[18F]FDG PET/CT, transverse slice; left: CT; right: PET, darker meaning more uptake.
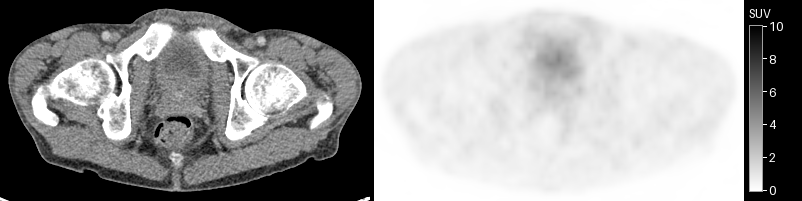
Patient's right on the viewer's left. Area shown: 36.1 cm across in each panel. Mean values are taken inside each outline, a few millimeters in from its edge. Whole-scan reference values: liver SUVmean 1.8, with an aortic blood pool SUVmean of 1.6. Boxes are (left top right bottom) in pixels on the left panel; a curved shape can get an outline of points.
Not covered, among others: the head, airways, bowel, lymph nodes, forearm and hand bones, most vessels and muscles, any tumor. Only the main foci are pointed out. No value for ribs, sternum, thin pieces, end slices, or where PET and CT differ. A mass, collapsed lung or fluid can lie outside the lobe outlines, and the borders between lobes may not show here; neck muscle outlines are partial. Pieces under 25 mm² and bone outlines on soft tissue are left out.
Pelvic level.
Outlined structures:
Bladder: (160 44 204 82); SUV up to 4.8 here
Left femoral artery: (257 37 265 45)
Right femoral artery: (101 31 109 39)
Left femoral vein: (244 37 256 48)
Right femoral vein: (110 32 119 40)
Left gluteus maximus: (187 129 319 181); mean SUV 0.7
Right gluteus maximus: (43 126 162 177); mean SUV 0.6
Right gluteus medius: (15 72 32 100); mean SUV 0.8
Left iliopsoas muscle: (267 37 300 62); mean SUV 0.9
Right iliopsoas muscle: (67 32 100 53); mean SUV 0.8
Left pelvic bone: outline 198,28 212,29 227,46 257,60 240,83 240,96 244,100 248,98 266,119 237,141 232,141 226,134 235,71 229,60 210,59 193,42 190,31; mean SUV 1.0
Right acetabulum, ischium and pubis: outline 157,21 171,26 174,34 156,57 146,59 133,54 129,58 126,65 129,133 122,139 110,139 104,131 98,109 104,100 121,93 123,80 115,65 107,60 107,55 125,51; mean SUV 1.2
Coccyx or lowest sacrum: (172 154 180 165)
Left femur: (246 63 308 115) and (311 96 331 128); mean SUV 0.6
Right femur: (31 58 114 125); mean SUV 0.6
On PET there is increased uptake at (172 53 188 66), in or next to the bladder (SUV up to 4.7 here).